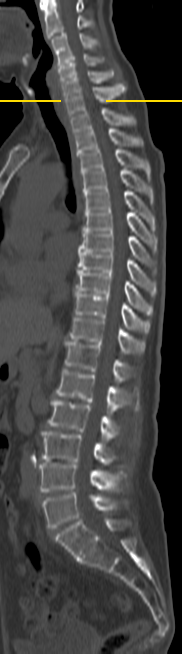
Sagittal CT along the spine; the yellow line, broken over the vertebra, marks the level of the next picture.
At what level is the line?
The slice is at C7.
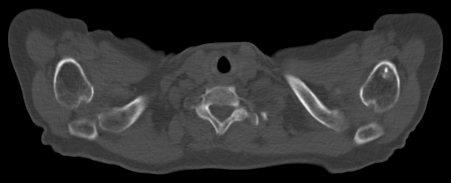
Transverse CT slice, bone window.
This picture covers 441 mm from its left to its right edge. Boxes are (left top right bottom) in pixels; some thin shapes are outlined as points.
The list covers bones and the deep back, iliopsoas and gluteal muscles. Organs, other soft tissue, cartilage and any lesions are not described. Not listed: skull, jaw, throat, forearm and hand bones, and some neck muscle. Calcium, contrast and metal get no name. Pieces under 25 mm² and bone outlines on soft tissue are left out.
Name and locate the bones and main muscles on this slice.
| Structure | Location |
|---|---|
| C7 vertebra | (184 86 252 135) |
| part of T1 | (248 114 258 124) |
| left 1st rib | (261 112 267 119) |
| left clavicle | outline 285,71 299,78 324,106 343,114 339,129 310,114 286,80 |
| right clavicle | (98 95 148 131) |
| left humerus | (359 60 399 114) |
| right humerus | (53 57 94 110) |
| left scapula | (354 122 381 145) |
| right scapula | (69 113 99 140) |
| left deep back muscles | (227 123 254 147) |
| right deep back muscles | (185 119 212 144) |